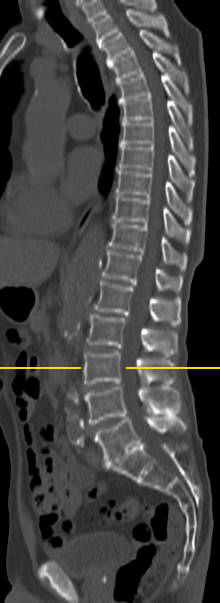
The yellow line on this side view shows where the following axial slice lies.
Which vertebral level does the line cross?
The slice is at L3.
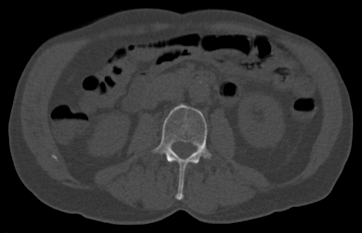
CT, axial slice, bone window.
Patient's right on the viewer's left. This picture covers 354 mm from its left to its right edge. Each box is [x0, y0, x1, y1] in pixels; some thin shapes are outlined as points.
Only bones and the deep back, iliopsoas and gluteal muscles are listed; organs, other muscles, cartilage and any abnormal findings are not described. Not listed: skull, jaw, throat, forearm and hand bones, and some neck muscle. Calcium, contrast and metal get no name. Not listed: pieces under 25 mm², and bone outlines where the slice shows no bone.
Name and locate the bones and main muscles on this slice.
| Structure | Location |
|---|---|
| L3 vertebra | [154, 105, 210, 199] |
| left deep back muscles | [188, 165, 248, 210] |
| right deep back muscles | [111, 162, 174, 207] |
| left psoas | [211, 111, 233, 154] |
| right psoas | [131, 114, 156, 150] |